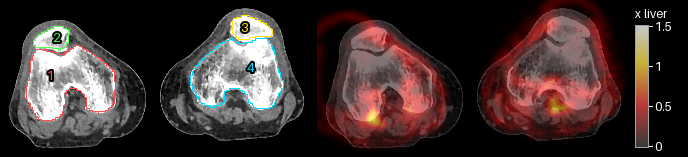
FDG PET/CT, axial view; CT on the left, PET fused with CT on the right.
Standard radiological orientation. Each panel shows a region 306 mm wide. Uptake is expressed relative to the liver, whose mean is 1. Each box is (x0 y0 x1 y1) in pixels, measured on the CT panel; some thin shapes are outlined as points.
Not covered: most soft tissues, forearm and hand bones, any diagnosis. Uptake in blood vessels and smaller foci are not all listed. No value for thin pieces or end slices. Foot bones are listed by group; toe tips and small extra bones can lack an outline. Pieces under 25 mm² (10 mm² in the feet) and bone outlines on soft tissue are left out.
At or near the knees.
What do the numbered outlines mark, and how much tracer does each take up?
1: right femur, mean uptake 0.2 times the liver's away from the focus
2: right patella, mean uptake 0.4 times the liver's
3: left patella, mean uptake 0.2 times the liver's
4: left femur, mean uptake 0.2 times the liver's
Focal uptake at the edge of the right femur, at (50 109 61 124): peak uptake 1.2 times the liver's mean. Blood vessels and other physiologic uptake can look like this, as can disease.